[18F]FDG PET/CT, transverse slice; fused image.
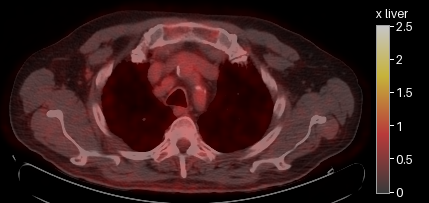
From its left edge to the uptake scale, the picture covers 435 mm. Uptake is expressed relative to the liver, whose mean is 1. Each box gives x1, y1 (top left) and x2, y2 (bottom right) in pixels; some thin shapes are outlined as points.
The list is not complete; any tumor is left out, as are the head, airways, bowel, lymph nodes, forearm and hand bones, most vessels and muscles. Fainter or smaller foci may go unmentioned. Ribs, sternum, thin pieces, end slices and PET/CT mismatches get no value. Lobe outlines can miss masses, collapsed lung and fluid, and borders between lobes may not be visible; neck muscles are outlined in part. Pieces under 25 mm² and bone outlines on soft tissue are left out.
The slice passes through the chest.
Structures:
Lower lobe of the left lung: x1=208 y1=142 x2=244 y2=151
Upper lobe of the left lung: x1=198 y1=64 x2=272 y2=146; about 0.3 x liver
Upper lobe of the right lung: x1=103 y1=62 x2=174 y2=151; about 0.3 x liver
Aorta: x1=181 y1=64 x2=191 y2=75
Left paraspinal muscles: x1=187 y1=157 x2=212 y2=174; about 0.3 x liver
Right paraspinal muscles: x1=153 y1=157 x2=178 y2=174; about 0.3 x liver
Left scapula: outline 315,115 324,117 325,120 313,124 306,138 286,154 284,160 289,165 287,168 280,169 274,163 264,161 251,169 255,161 278,157 292,149 306,135 310,120
Right scapula: outline 50,110 61,111 66,132 81,147 102,154 117,155 118,161 108,156 89,155 84,163 74,163 71,159 78,150 64,134 60,121 56,117 48,116
Sternum: x1=163 y1=22 x2=217 y2=46
Vertebrae (parts of two levels): x1=169 y1=117 x2=196 y2=138 and outline 174,138 176,140 175,146 178,150 177,152 162,160 156,161 155,158 157,155 165,150 and x1=187 y1=141 x2=210 y2=161 and x1=180 y1=156 x2=185 y2=176
Right ribs: x1=131 y1=48 x2=144 y2=62 and x1=96 y1=64 x2=111 y2=86 and x1=93 y1=106 x2=107 y2=134 and outline 167,133 169,135 168,143 154,156 150,155 147,158 135,159 124,156 121,152 150,152 162,143
Left ribs: x1=229 y1=44 x2=246 y2=62 and x1=262 y1=70 x2=276 y2=90 and x1=274 y1=98 x2=284 y2=116 and outline 276,128 279,129 278,133 266,147 251,156 245,157 253,146 and x1=196 y1=136 x2=215 y2=156